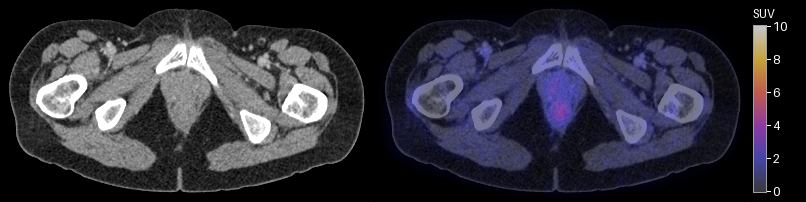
18F-FDG PET/CT, axial view; left: CT; right: fused PET/CT.
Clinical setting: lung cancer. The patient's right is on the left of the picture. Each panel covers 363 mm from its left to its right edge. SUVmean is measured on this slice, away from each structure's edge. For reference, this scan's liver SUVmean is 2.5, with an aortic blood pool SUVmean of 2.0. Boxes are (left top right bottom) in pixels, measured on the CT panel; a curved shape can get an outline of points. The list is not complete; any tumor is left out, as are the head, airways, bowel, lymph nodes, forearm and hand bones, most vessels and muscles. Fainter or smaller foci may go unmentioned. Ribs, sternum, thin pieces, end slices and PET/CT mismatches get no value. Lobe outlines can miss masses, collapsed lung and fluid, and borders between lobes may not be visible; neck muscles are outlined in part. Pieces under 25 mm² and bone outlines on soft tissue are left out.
Pelvis.
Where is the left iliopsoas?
At (280 72 294 87).
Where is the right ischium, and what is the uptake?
At (95 99 125 130); SUVmean 0.9.
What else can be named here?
Right gluteus maximus: (55 125 152 168); SUVmean 0.8
Left ischium: (240 109 269 142); SUVmean 0.9
Left pubic bone: outline 193,43 202,48 206,64 219,87 216,88 200,71 187,64; SUVmean 1.5
Right femur: (36 74 86 117); SUVmean 0.5
Right pubic bone: (156 42 186 73); SUVmean 1.2
Right iliopsoas: (73 52 98 73); SUVmean 0.9
Left femur: (282 84 327 122); SUVmean 0.8
Left gluteus maximus: (210 128 319 170); SUVmean 0.7